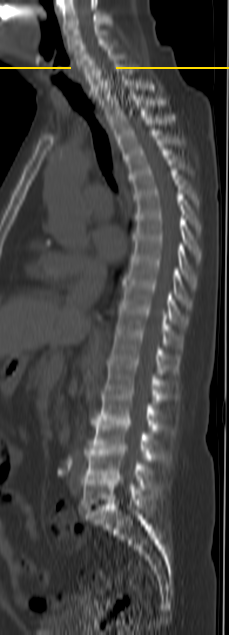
Sagittal CT along the spine; the yellow line, broken over the vertebra, marks the level of the next picture.
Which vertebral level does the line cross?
The slice is at C5.
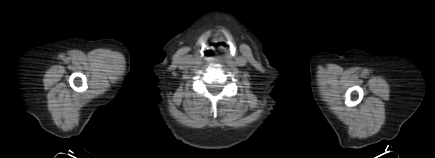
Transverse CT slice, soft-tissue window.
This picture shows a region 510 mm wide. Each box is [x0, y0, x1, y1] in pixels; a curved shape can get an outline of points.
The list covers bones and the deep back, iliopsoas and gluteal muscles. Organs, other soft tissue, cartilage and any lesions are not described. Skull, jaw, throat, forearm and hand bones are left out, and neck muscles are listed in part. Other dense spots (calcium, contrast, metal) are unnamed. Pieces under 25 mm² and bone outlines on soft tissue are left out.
The C5 vertebra is at [194, 68, 235, 84]. Part of C6: outline 195,81 200,82 212,96 219,95 230,84 236,86 236,92 233,95 224,94 219,98 215,102 214,113 211,99 193,87. Left humerus at [346, 85, 363, 105]. The right humerus is at [69, 72, 86, 91]. Left deep back muscles (part): [220, 100, 237, 120]. Right deep back muscles (part): [187, 101, 205, 117].